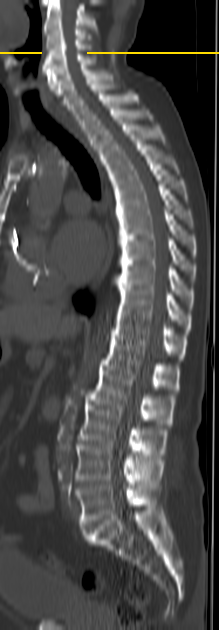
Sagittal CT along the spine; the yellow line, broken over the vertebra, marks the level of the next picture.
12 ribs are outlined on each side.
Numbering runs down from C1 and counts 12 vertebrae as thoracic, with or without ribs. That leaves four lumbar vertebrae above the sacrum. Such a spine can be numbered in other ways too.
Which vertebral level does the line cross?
The slice is at C4.
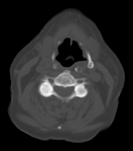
Axial CT, bone window.
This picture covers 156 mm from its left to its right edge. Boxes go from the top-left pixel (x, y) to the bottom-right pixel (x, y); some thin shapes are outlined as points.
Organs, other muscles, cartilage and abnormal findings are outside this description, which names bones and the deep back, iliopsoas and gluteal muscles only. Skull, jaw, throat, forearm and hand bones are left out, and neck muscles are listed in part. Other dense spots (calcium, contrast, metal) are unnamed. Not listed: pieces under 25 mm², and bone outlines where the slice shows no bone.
Structures:
C4 vertebra: (43, 71) to (87, 100) and (43, 88) to (59, 97)
Part of C5: (39, 82) to (51, 94)